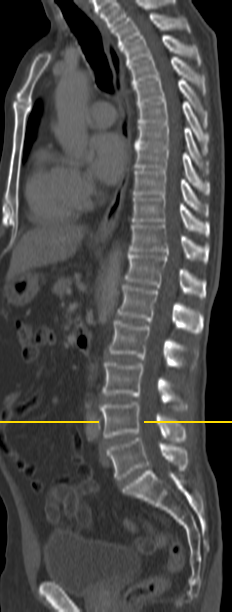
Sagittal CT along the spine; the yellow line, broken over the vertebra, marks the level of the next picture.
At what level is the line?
The line runs through the body of L4.
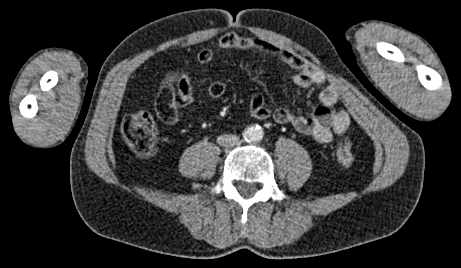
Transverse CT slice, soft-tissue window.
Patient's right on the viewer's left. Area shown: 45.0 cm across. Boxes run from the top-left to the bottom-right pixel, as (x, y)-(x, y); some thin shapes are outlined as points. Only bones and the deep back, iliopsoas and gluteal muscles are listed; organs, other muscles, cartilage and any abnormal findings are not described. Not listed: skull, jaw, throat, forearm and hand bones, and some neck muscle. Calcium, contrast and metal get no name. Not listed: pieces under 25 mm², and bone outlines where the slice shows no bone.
L4 vertebra: (214, 147)-(284, 221). Left deep back muscles at (250, 204)-(309, 244). Right deep back muscles: (182, 197)-(240, 244). Left psoas at (276, 139)-(309, 187). Right psoas at (182, 140)-(218, 176).